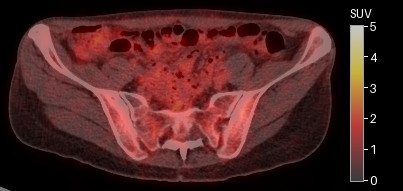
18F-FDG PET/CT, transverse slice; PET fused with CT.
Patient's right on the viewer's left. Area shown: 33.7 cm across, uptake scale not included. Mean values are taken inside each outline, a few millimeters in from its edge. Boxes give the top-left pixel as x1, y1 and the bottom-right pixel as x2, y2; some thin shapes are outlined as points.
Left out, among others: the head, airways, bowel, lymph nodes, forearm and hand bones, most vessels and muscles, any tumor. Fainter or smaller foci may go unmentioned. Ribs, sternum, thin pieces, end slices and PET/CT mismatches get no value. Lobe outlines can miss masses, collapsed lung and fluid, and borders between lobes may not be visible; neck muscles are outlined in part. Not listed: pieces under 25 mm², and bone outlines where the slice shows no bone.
The slice passes through the pelvis.
Right iliac artery: x1=131 y1=59 x2=136 y2=64. The left iliac vein is at x1=214 y1=73 x2=227 y2=86. Right iliac vein: x1=134 y1=65 x2=142 y2=75. Left deep back muscles x1=189 y1=150 x2=216 y2=166: SUVmean about 0.6. Right deep back muscles x1=151 y1=150 x2=179 y2=168: SUVmean about 0.7. The left gluteus maximus is at outline 280,119 285,119 285,124 277,134 249,148 248,142 252,136, SUVmean about 0.5. Right gluteus maximus outline 44,107 60,108 96,125 113,139 120,154 107,151 94,141 52,123 44,114: SUVmean about 0.6. Left gluteus medius, outline 325,56 324,71 305,94 270,123 252,129 252,121 264,95, SUVmean about 0.6. The right gluteus medius is at outline 26,59 46,75 71,85 96,102 106,124 98,123 71,107 43,100 24,80 23,62, SUVmean about 0.6. Right gluteus minimus: x1=34 y1=50 x2=68 y2=80. The left iliopsoas is at x1=223 y1=44 x2=304 y2=87, SUVmean about 0.7. Right iliopsoas, x1=58 y1=48 x2=134 y2=87, SUVmean about 0.8. Left ilium, outline 317,25 330,38 330,49 272,83 257,99 239,152 230,158 220,157 218,150 224,144 224,130 241,98 240,92 256,90 293,67 305,52 312,28, SUVmean about 1.3. The right ilium is at outline 37,24 48,27 54,51 74,75 97,87 122,93 120,98 127,105 142,158 137,160 121,148 95,93 46,60 29,35 29,30, SUVmean about 1.3. Sacrum, x1=123 y1=92 x2=240 y2=160, SUVmean about 1.4.